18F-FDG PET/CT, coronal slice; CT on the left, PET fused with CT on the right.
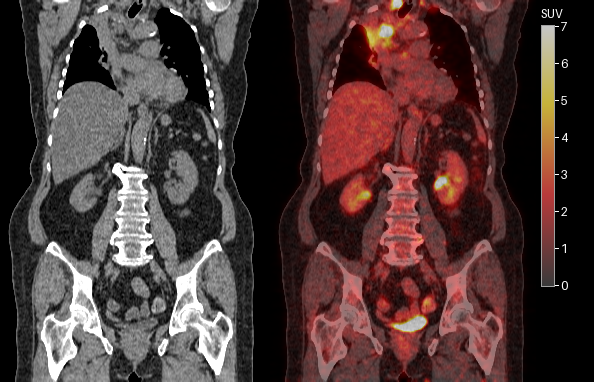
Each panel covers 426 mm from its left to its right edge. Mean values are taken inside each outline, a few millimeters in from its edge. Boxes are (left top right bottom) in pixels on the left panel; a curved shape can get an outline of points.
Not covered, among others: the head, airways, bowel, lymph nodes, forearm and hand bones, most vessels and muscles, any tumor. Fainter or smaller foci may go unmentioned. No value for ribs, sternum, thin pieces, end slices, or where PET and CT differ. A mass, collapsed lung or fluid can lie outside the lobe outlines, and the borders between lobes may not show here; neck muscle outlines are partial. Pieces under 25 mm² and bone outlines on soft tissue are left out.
The plane lies in the middle of the trunk.
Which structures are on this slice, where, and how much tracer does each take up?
Left adrenal gland at (153 129 159 143). The right adrenal gland is at (111 133 122 151). The urinary bladder is at (121 318 156 330), peak above SUV 7, the top of the scale. Left kidney, (167 150 197 203), SUVmean 2.8. Right kidney, (69 172 96 211), SUVmean 2.8. The liver is at (51 82 122 183), SUVmean 2.3. Left lower lobe at (187 94 209 111). Right lower lobe at outline 85,58 88,58 95,66 107,73 113,87 94,78 87,78 86,80 73,80 64,91 67,69 68,73 74,73 75,75 85,75 91,70 89,66 92,64 and (69 54 82 66). The right middle lobe is at (68 66 90 74) and (92 54 98 61) and (98 66 104 70). Left upper lobe, (155 9 206 93), SUVmean 0.5. The right upper lobe is at (71 26 100 66), SUVmean 0.6. Spleen, outline 200,112 203,112 208,118 215,135 215,141 211,141 207,136 204,118, SUVmean 1.7. Stomach: (160 114 170 124). Myocardium (160 75 185 104): SUVmean 1.3. Left atrium (127 69 162 96): SUVmean 1.7. The right atrium is at (122 86 135 96). Left ventricle: (160 81 174 96). The aorta is at (131 114 151 162) and (134 22 157 38), SUVmean 1.7. Left iliac vein at (150 258 165 280). Right iliac vein at (106 260 112 274). Inferior vena cava, outline 123,92 130,97 134,97 135,92 138,95 138,102 133,106 127,107 126,117 124,118 121,130, SUVmean 1.7. Portal and splenic vein: (175 129 180 134). The pulmonary artery is at (121 54 143 68) and (139 41 156 57), SUVmean 1.8. Left gluteus medius, (204 251 233 310), SUVmean 0.9. Right gluteus medius (33 253 63 319): SUVmean 0.9. Left gluteus minimus, (195 273 210 312), SUVmean 0.8. Right gluteus minimus, outline 66,273 70,275 72,283 70,304 64,312 53,314 64,300, SUVmean 0.9. The left iliopsoas is at outline 153,193 159,204 160,211 171,228 176,261 179,264 196,253 199,255 192,267 189,268 189,271 179,276 172,276 155,246 150,226 148,205 149,198, SUVmean 0.9. Right iliopsoas outline 109,193 112,193 116,204 113,213 112,231 108,236 105,252 97,264 96,272 91,276 87,276 76,269 68,255 78,260 94,259 92,256 92,238: SUVmean 0.8. Left ilium and acetabulum outline 211,240 217,240 220,250 215,250 204,258 199,264 194,277 195,297 201,305 201,312 188,312 184,316 184,321 187,324 185,329 179,330 171,336 169,326 177,297 176,279 190,271 202,256 207,243: SUVmean 1.4. Left inferior pubic (ischiopubic) ramus and ischium, (158 339 167 355), SUVmean 1.0. Right ilium, acetabulum and ischium outline 50,242 55,242 60,247 61,252 79,273 89,277 91,281 91,300 96,309 101,336 107,339 108,344 112,346 110,353 106,353 105,346 99,336 83,329 81,316 73,314 70,308 73,297 73,273 63,259 46,250: SUVmean 1.4. The sacrum is at (118 258 147 265). Left femur (181 309 231 375): SUVmean 1.1. The right femur is at (40 311 85 381), SUVmean 1.2. The left humerus is at (205 0 228 10), SUVmean 0.9. Right humerus: (52 0 69 1). Vertebrae (parts of five levels) (118 163 138 169) and (113 163 146 192) and (117 197 146 214) and (111 217 150 241) and (115 240 152 259): SUVmean 2.1. Right ribs: (97 6 107 12) and (79 21 84 27) and (70 39 73 46) and (66 54 69 63) and (62 69 65 76) and (59 81 63 87) and (57 92 61 98) and (53 109 56 117) and (48 135 50 143) and (46 163 49 169). Left ribs: (170 9 181 16) and (190 26 195 31) and (200 47 203 53) and (204 66 206 72) and (205 81 208 85) and (209 90 212 96) and (209 101 213 109) and (214 118 217 126) and (218 139 220 149) and (218 165 220 173).
On PET there is increased uptake at (164 174 178 188) and (178 189 182 196), in or next to the left kidney (brightest of these: peak above SUV 7, the top of the scale). On PET there is increased uptake at (86 191 99 199), in or next to the right kidney (peak SUV 6.3 in this picture).
There is a focus of increased uptake in the lower neck or upper chest, right of the midline (peak above SUV 7, the top of the scale), at (119 0 132 10). An area of increased uptake lies in the chest, right of the midline, next to the right upper lobe, covering (94 17 132 50); peak above SUV 7, the top of the scale. There is a focus of increased uptake in the lower neck or upper chest, near the midline (peak SUV 3.5 in this picture), at (135 15 139 20). A focus of increased uptake lies in the chest, right of the midline, next to the right middle lobe and the right upper lobe, at (100 60 104 63); peak SUV 3.2 in this picture.